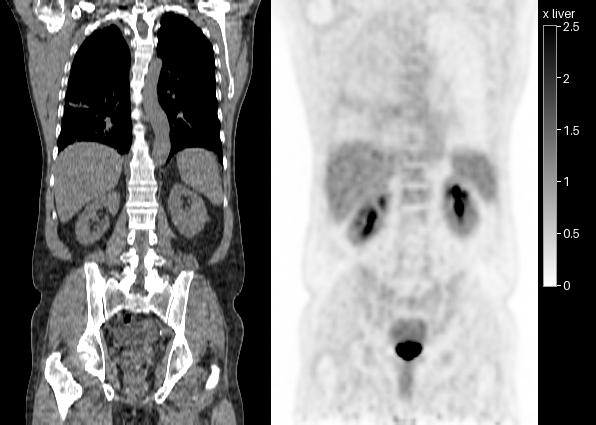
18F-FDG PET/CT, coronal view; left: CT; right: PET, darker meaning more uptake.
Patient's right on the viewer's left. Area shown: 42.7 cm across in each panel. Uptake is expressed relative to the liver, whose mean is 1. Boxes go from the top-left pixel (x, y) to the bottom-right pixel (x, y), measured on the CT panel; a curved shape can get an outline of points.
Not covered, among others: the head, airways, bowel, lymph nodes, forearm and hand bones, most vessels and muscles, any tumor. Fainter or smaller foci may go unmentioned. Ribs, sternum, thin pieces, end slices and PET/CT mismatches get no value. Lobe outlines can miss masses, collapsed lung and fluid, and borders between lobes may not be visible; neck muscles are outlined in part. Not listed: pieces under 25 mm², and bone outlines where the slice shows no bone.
The plane lies in the back part of the trunk.
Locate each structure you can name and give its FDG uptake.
The left kidney is at (168, 184) to (206, 236), mean uptake 1.4 times the liver's. The right kidney is at (76, 191) to (119, 246), mean uptake 1.4 times the liver's. The liver is at (55, 144) to (121, 221), mean uptake on this slice 1.0 times the whole liver's mean. The left lower lobe is at (158, 56) to (222, 161), mean uptake 0.3 times the liver's. Right lower lobe, (58, 72) to (131, 155), mean uptake 0.5 times the liver's. The left upper lobe is at (158, 12) to (215, 96), mean uptake 0.2 times the liver's. Right upper lobe, (68, 25) to (129, 83), mean uptake 0.5 times the liver's. Spleen (176, 150) to (222, 205): mean uptake 1.0 times the liver's. Aorta (142, 59) to (170, 165): mean uptake 0.8 times the liver's. Left deep back muscles at (147, 0) to (158, 5). The right deep back muscles are at (116, 0) to (130, 8). The left gluteus maximus is at (219, 341) to (223, 355). The left gluteus medius is at (189, 278) to (223, 355), mean uptake 0.3 times the liver's. Right gluteus medius, (48, 266) to (83, 352), mean uptake 0.4 times the liver's. Left gluteus minimus at (191, 341) to (196, 346). Right gluteus minimus at outline (83, 316) (85, 316) (86, 324) (84, 325) (82, 333) (78, 337) (72, 352) (66, 352) (67, 344) (73, 340) (73, 337) (80, 327). The left psoas is at (158, 206) to (171, 255), mean uptake 0.3 times the liver's. Right psoas (106, 209) to (124, 258): mean uptake 0.3 times the liver's. Left ilium, acetabulum and ischium, outline (181, 272) (193, 272) (185, 303) (183, 328) (183, 336) (190, 350) (192, 361) (185, 374) (182, 374) (178, 380) (174, 381) (165, 399) (162, 402) (156, 402) (155, 394) (158, 387) (163, 386) (167, 374) (169, 353) (175, 340) (175, 328) (168, 324) (168, 319) (172, 300) (174, 299) (173, 284), mean uptake 0.5 times the liver's. The right ilium and acetabulum are at (78, 262) to (104, 380), mean uptake 0.5 times the liver's. The right inferior pubic (ischiopubic) ramus and ischium are at (103, 384) to (113, 399). The sacrum is at (102, 278) to (173, 321), mean uptake 0.7 times the liver's. Right clavicle: (79, 0) to (93, 11). Left femur: (206, 366) to (218, 390). The right femur is at (45, 353) to (81, 421) and (78, 350) to (88, 365), mean uptake 0.3 times the liver's. Left humerus at (224, 0) to (230, 2). Right humerus (36, 0) to (64, 21): mean uptake 0.2 times the liver's. Left scapula, outline (199, 0) (223, 0) (224, 3) (229, 3) (228, 11) (225, 12) (224, 24) (228, 65) (233, 84) (232, 96) (229, 96) (230, 78) (227, 74) (225, 47) (219, 22) (215, 18) (205, 15) (204, 11) (200, 11) (198, 8), mean uptake 0.4 times the liver's. Right scapula, (46, 12) to (64, 33) and (72, 6) to (80, 18), mean uptake 0.5 times the liver's. Vertebrae (parts of 16 levels), (132, 3) to (146, 15) and (143, 6) to (162, 21) and (117, 9) to (136, 24) and (147, 22) to (152, 40) and (131, 25) to (140, 40) and (135, 41) to (153, 55) and (133, 56) to (149, 71) and (131, 69) to (145, 83) and (131, 84) to (141, 96) and (133, 116) to (137, 118) and (133, 125) to (141, 130) and (133, 131) to (145, 146) and (131, 150) to (151, 165) and (129, 169) to (155, 183) and (126, 187) to (157, 205) and (128, 209) to (156, 227) and (128, 231) to (134, 243) and (149, 231) to (157, 243) and (120, 247) to (137, 271) and (145, 250) to (164, 274) and outline (125, 266) (128, 266) (131, 275) (135, 275) (130, 283) (128, 283) (128, 277) (115, 277) (115, 275) (112, 274) (112, 272) (118, 272) (119, 275) (120, 272) (124, 271) and (145, 269) to (167, 283), mean uptake 0.8 times the liver's. Right ribs at (106, 12) to (116, 18) and (85, 22) to (97, 33) and (125, 28) to (128, 33) and (131, 41) to (134, 46) and (70, 47) to (76, 55) and (65, 62) to (69, 71) and (62, 78) to (66, 86) and (59, 91) to (64, 99) and (58, 106) to (62, 118) and (56, 125) to (59, 136) and (54, 147) to (56, 158) and (50, 175) to (53, 186) and (53, 212) to (55, 218). The left ribs are at (164, 6) to (187, 15) and (155, 25) to (159, 30) and (202, 28) to (209, 36) and (154, 37) to (157, 46) and (213, 44) to (218, 52) and (216, 59) to (220, 68) and (216, 75) to (220, 83) and (216, 91) to (220, 99) and (218, 109) to (221, 121) and (220, 131) to (223, 143) and (224, 156) to (226, 168) and (224, 197) to (226, 205).
On PET there is increased uptake at (178, 184) to (195, 218), in or next to the left kidney (peak over 2.5 x liver, where the scale ends). Increased uptake in or close to the right kidney lies at (92, 209) to (105, 236) and (109, 200) to (112, 205); brightest of these: peak over 2.5 x liver, where the scale ends.
Further areas of uptake in the abdomen or pelvis: (125, 341) to (150, 358); peak over 2.5 x liver, where the scale ends.